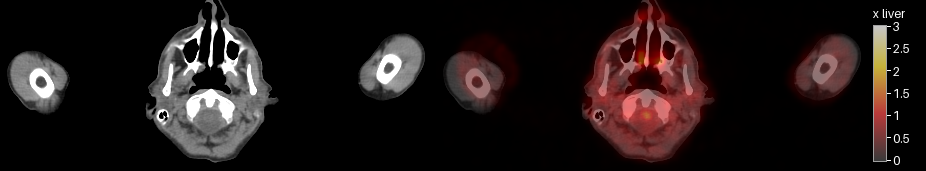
FDG PET/CT, transverse slice; left: CT; right: fused PET/CT.
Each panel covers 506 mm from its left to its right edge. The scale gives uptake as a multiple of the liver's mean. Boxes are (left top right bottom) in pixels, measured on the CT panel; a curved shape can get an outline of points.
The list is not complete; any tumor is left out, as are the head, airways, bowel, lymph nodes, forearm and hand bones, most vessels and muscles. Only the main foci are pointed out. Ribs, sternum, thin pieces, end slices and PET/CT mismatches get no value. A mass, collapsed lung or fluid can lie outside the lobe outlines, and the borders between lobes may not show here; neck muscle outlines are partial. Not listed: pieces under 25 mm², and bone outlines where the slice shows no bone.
Level of the upper cervical spine.
Anatomy and uptake:
Left humerus: (377 54 400 83)
Right humerus: (30 68 53 97)
Cervical vertebrae (parts of two levels): outline 209,90 232,103 233,108 229,118 225,117 228,108 220,100 212,97 202,97 192,105 192,115 189,114 188,100 192,96 201,95 and (206 98 213 106)
There is a focus of increased uptake at the level of the upper neck, near the midline, in front of the spine (peak uptake 1.6 times the liver's mean), at (203 53 208 63). There is a focus of increased uptake at the level of the upper neck, left of the midline, in front of the spine (peak uptake 1.5 times the liver's mean), at (221 58 227 63).